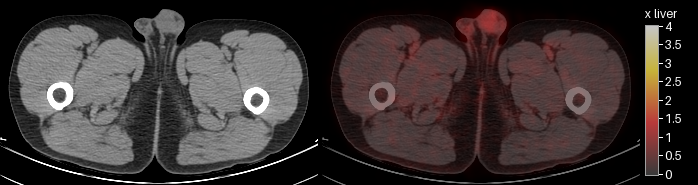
18F-FDG PET/CT, transverse slice; CT on the left, PET fused with CT on the right.
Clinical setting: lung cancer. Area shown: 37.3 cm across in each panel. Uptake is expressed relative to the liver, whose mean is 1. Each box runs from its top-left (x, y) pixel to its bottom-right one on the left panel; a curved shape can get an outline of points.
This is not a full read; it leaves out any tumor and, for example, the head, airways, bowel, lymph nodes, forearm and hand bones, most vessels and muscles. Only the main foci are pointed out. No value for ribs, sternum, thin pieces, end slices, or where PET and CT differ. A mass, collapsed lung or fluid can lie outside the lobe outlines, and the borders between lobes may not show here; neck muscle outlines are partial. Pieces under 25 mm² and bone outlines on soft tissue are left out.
Level of the upper thighs, below the pelvic bones.
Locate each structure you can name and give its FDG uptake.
Anatomy and uptake:
Left gluteus maximus: (183, 119) to (267, 161); mean uptake 0.2 times the liver's
Right gluteus maximus: (45, 114) to (128, 161); mean uptake 0.2 times the liver's
Left femur: (243, 87) to (268, 114); mean uptake 0.3 times the liver's
Right femur: (47, 82) to (72, 109); mean uptake 0.3 times the liver's